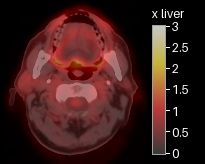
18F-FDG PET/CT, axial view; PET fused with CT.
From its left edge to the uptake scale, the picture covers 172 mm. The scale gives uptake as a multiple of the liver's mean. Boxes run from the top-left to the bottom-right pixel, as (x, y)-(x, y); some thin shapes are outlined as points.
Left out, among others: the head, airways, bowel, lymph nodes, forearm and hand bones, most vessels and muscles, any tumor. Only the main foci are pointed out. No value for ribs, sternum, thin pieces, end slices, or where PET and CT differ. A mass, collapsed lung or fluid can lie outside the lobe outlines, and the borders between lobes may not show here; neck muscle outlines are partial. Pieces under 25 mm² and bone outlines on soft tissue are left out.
Level of the upper cervical spine.
| Structure | Location | Uptake |
|---|---|---|
| cervical vertebrae (parts of two levels) | (57, 83)-(95, 101) and (56, 92)-(60, 98) | about 0.6 x liver |
There is a focus of increased uptake at the level of the upper neck, near the midline, in front of the spine (up to 1.7 x liver), at (72, 60)-(82, 66).